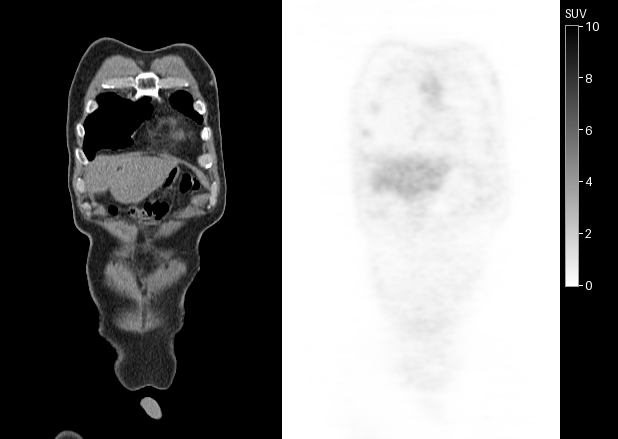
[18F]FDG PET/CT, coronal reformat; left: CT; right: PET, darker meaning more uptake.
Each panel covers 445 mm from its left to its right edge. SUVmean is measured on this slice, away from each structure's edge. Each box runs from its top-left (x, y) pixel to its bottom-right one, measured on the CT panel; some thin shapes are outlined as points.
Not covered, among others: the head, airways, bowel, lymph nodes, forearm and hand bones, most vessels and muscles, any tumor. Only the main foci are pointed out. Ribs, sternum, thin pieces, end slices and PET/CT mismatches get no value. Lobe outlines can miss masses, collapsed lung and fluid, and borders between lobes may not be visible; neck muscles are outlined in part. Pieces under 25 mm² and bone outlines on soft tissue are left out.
The plane lies in the front part of the trunk.
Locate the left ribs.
At (198, 101) to (204, 113) and (202, 128) to (209, 140).
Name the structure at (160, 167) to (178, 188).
Stomach, SUVmean 0.4.
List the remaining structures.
Right upper lobe: (97, 94) to (151, 112)
Right middle lobe: (83, 103) to (150, 158); SUVmean 0.4
Right ventricle: (172, 129) to (183, 138)
Left upper lobe: (169, 92) to (202, 123)
Sternum: (134, 71) to (158, 97)
Liver: (85, 154) to (178, 203); SUVmean 2.2
Right ribs: (101, 84) to (105, 87) and (85, 101) to (95, 112) and (77, 124) to (83, 136) and (75, 150) to (86, 162)